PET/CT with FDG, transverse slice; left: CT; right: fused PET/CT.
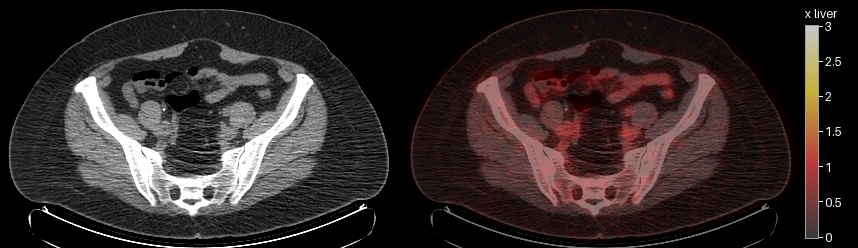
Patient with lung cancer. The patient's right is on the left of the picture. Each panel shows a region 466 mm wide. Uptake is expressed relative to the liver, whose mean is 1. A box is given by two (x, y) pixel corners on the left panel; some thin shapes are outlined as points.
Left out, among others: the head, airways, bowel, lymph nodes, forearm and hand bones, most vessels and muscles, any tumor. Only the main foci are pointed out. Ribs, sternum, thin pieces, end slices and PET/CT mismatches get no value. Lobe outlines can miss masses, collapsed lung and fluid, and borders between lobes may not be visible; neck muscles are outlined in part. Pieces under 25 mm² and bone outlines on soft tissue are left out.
Pelvic level.
The left iliac artery is at (223, 108)-(227, 115). The right iliac artery is at (161, 121)-(168, 126). Left iliac vein: (221, 127)-(236, 139). Right iliac vein: (154, 127)-(164, 135). Left paraspinal muscles: (205, 207)-(215, 211). Right paraspinal muscles: (163, 203)-(185, 212). Left gluteus maximus, outline (301, 160) (311, 163) (306, 175) (256, 203) (244, 203) (260, 181), about 0.2 x liver. The right gluteus maximus is at outline (83, 163) (92, 164) (124, 181) (144, 200) (146, 207) (135, 206) (110, 190) (85, 179) (79, 172) (79, 166), about 0.2 x liver. Left gluteus medius outline (313, 97) (322, 102) (324, 109) (323, 131) (318, 144) (313, 149) (262, 172) (262, 163) (274, 146) (303, 123) (308, 104): about 0.2 x liver. The right gluteus medius is at (64, 113)-(129, 176), about 0.3 x liver. The left gluteus minimus is at (277, 108)-(303, 137). The right gluteus minimus is at outline (78, 99) (81, 99) (90, 116) (111, 136) (113, 142) (87, 125). Left iliopsoas muscle outline (292, 84) (295, 94) (290, 105) (280, 119) (261, 134) (249, 138) (241, 128) (229, 123) (227, 113) (233, 104) (250, 105) (254, 117) (258, 119) (277, 105): about 0.2 x liver. Right iliopsoas muscle, (104, 101)-(161, 139), about 0.3 x liver. Left iliac bone, outline (300, 74) (307, 76) (312, 84) (304, 94) (291, 122) (267, 143) (249, 188) (236, 203) (232, 203) (230, 200) (239, 182) (237, 170) (242, 148) (268, 131) (279, 120) (294, 96) (297, 76), about 0.4 x liver. The right iliac bone is at outline (88, 77) (94, 78) (97, 96) (110, 121) (140, 145) (147, 165) (147, 181) (153, 204) (136, 186) (122, 145) (96, 122) (86, 99) (75, 90) (77, 84), about 0.5 x liver. Sacrum outline (145, 148) (158, 154) (161, 168) (166, 174) (181, 179) (196, 179) (199, 176) (215, 174) (223, 167) (224, 153) (238, 148) (242, 151) (236, 164) (237, 177) (232, 190) (219, 204) (208, 203) (190, 214) (186, 208) (173, 202) (181, 195) (177, 184) (168, 188) (171, 200) (166, 202) (160, 200) (157, 192) (150, 186) (149, 163) (142, 150): about 0.4 x liver.